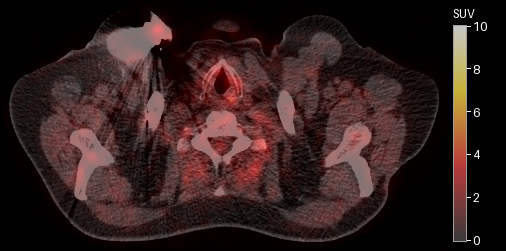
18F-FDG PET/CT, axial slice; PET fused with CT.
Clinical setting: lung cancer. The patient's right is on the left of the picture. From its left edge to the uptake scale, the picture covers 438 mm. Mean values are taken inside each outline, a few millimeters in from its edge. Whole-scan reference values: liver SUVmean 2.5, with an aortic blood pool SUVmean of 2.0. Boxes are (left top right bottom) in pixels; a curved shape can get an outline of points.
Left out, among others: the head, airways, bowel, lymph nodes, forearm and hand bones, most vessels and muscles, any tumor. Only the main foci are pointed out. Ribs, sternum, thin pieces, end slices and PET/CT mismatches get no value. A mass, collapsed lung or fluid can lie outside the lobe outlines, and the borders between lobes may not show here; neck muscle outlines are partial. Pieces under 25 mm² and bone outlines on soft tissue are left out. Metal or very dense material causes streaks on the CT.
Level of the lower cervical spine.
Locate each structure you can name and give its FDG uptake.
On this slice:
Left thyroid lobe: (244 82 249 90)
Left deep back muscles (part): (229 156 260 191); SUVmean 2.1
Right deep back muscles (part): (180 153 211 189); SUVmean 1.9
Left clavicle: (277 90 293 134); SUVmean 1.1
Right clavicle: (145 91 163 130); SUVmean 1.2
Left scapula: (325 123 372 196); SUVmean 1.2
Right scapula: (70 129 114 199); SUVmean 1.3
Vertebrae (parts of two levels): (184 112 250 168) and (246 125 260 134) and (178 138 188 149) and (252 139 265 149) and (217 189 222 194); SUVmean 1.7
There is a focus of increased uptake at the level of the lower neck, near the midline, in front of the spine (peak SUV 4.6 in this picture), at (229 96 234 103).